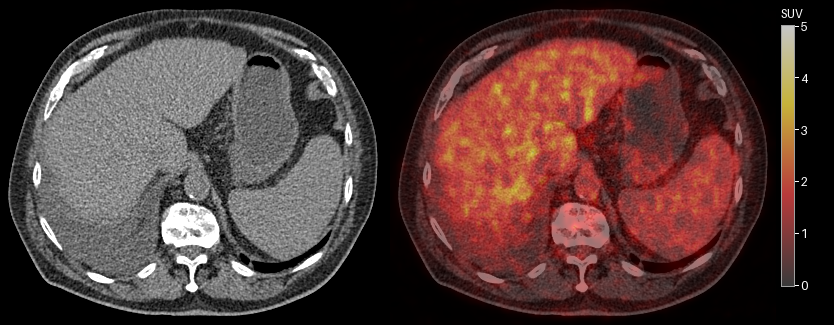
[18F]FDG PET/CT, axial slice; CT on the left, PET fused with CT on the right.
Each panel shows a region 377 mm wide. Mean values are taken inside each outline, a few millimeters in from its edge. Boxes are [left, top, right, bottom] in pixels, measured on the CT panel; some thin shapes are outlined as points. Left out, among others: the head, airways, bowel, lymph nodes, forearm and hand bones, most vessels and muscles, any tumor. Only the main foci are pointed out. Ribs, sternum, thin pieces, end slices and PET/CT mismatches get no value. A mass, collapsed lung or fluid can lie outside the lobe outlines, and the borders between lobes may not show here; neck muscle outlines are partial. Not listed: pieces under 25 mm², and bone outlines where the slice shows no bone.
Level of the lung bases and upper abdomen.
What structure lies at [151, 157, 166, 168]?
Inferior vena cava.
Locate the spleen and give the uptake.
At [228, 135, 342, 257]; SUVmean 1.5.
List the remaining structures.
Liver: [45, 38, 247, 244]; SUVmean 2.0
Vertebrae (parts of two levels): [164, 203, 216, 229] and outline 163,228 165,236 175,240 189,240 192,237 202,239 216,233 217,228 217,238 209,247 199,244 175,245 173,242 164,241 and outline 200,256 205,256 206,261 200,262 194,268 193,282 196,287 187,287 190,282 189,268 182,262 177,262 177,259 178,257 185,257 186,259 194,260; SUVmean 1.3
Stomach: [228, 52, 298, 184]; SUVmean 0.8
Right deep back muscles: [123, 266, 185, 296]; SUVmean 0.5
Left ribs: [328, 85, 335, 94] and [345, 126, 350, 145] and [345, 178, 352, 204] and [293, 254, 319, 271] and [231, 262, 252, 274]
Left deep back muscles: [199, 265, 275, 297]; SUVmean 0.5
Aorta: [183, 171, 210, 200]; SUVmean 1.5
Left lower lobe: outline 326,235 327,239 321,247 305,254 293,265 275,271 262,271 254,267 254,262 289,262 310,251 and [242, 255, 247, 262]
Right ribs: [45, 81, 64, 119] and [34, 163, 39, 187] and [40, 218, 61, 250] and [139, 263, 155, 276] and [89, 274, 113, 282]